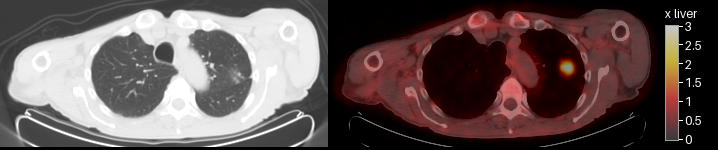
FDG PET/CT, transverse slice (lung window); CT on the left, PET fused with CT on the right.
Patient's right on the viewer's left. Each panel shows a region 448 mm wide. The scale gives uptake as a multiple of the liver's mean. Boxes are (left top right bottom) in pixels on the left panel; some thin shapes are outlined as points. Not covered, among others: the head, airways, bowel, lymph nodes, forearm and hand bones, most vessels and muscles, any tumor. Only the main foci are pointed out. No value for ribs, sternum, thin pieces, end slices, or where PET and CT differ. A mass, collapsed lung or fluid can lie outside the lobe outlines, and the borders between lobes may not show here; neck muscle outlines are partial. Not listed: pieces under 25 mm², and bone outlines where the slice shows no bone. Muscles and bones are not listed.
Thoracic level.
Structures:
Lower lobe of the left lung: (195 82 251 116); about 0.2 x liver
Lower lobe of the right lung: outline 163,92 160,102 146,114 130,117 116,113 146,103
Upper lobe of the left lung: (189 30 251 91); about 0.2 x liver
Upper lobe of the right lung: (91 32 177 112); about 0.2 x liver
Aorta: (189 61 203 83)
A focus of increased uptake lies in the left lung field, in or next to the upper lobe of the left lung, at (228 61 241 74); peak above the display maximum of 3 x liver.